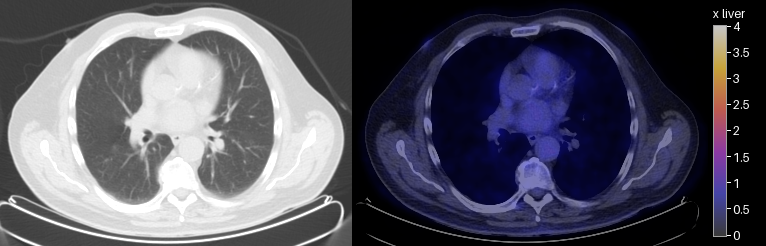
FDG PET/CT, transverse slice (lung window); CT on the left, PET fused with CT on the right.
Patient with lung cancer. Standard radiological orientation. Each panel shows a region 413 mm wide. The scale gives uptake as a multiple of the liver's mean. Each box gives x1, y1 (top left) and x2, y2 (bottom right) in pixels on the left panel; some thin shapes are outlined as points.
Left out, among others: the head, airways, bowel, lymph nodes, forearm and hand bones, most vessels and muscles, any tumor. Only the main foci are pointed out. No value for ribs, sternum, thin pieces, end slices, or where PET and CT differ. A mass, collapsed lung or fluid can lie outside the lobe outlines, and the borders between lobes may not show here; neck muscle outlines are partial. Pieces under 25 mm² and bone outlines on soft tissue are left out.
Chest.
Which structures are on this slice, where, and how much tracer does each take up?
[{"structure": "left lower lobe", "location": "x1=197 y1=130 x2=273 y2=198", "uptake": "mean uptake 0.3 times the liver's"}, {"structure": "right lower lobe", "location": "x1=81 y1=133 x2=173 y2=204", "uptake": "mean uptake 0.3 times the liver's"}, {"structure": "right middle lobe", "location": "outline 138,51 152,57 140,77 141,104 128,119 130,134 113,138 101,117 109,104 131,86 127,68 133,54"}, {"structure": "left upper lobe", "location": "x1=178 y1=30 x2=273 y2=138", "uptake": "mean uptake 0.2 times the liver's"}, {"structure": "right upper lobe", "location": "x1=76 y1=37 x2=171 y2=148", "uptake": "mean uptake 0.2 times the liver's"}, {"structure": "left atrium", "location": "x1=164 y1=106 x2=193 y2=128"}, {"structure": "right atrium", "location": "x1=142 y1=67 x2=155 y2=95"}, {"structure": "aorta", "location": "x1=178 y1=136 x2=203 y2=161 and x1=154 y1=81 x2=177 y2=99", "uptake": "mean uptake 0.8 times the liver's"}, {"structure": "junction of the right ventricular outflow tract and the main pulmonary artery", "location": "x1=165 y1=51 x2=202 y2=87", "uptake": "mean uptake 0.7 times the liver's"}, {"structure": "left deep back muscles", "location": "x1=186 y1=203 x2=216 y2=219", "uptake": "mean uptake 0.3 times the liver's"}, {"structure": "right deep back muscles", "location": "x1=150 y1=205 x2=177 y2=221", "uptake": "mean uptake 0.3 times the liver's"}, {"structure": "left scapula", "location": "outline 312,129 314,130 314,141 301,152 297,165 285,177 278,179 266,189 276,178 284,176 296,164 303,143"}, {"structure": "right scapula", "location": "outline 43,141 47,142 49,156 58,170 71,180 85,187 86,190 67,180 57,171 51,160 41,150 40,146"}, {"structure": "sternum", "location": "x1=155 y1=26 x2=182 y2=36"}, {"structure": "vertebrae (parts of two levels)", "location": "x1=163 y1=158 x2=195 y2=189 and x1=188 y1=194 x2=194 y2=198 and x1=168 y1=195 x2=175 y2=199 and x1=168 y1=197 x2=195 y2=212", "uptake": "mean uptake 0.7 times the liver's"}, {"structure": "right ribs", "location": "x1=86 y1=43 x2=105 y2=63 and x1=69 y1=89 x2=75 y2=108 and x1=68 y1=119 x2=75 y2=134 and x1=73 y1=146 x2=83 y2=165 and outline 164,187 167,194 157,207 140,212 115,209 96,191 98,189 115,202 133,206 151,201"}, {"structure": "left ribs", "location": "x1=230 y1=30 x2=261 y2=62 and x1=272 y1=92 x2=278 y2=108 and x1=274 y1=120 x2=281 y2=136 and x1=262 y1=154 x2=276 y2=182 and x1=210 y1=200 x2=227 y2=205"}]